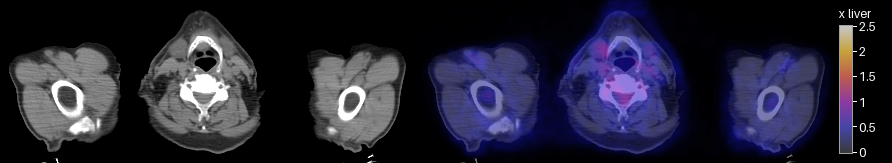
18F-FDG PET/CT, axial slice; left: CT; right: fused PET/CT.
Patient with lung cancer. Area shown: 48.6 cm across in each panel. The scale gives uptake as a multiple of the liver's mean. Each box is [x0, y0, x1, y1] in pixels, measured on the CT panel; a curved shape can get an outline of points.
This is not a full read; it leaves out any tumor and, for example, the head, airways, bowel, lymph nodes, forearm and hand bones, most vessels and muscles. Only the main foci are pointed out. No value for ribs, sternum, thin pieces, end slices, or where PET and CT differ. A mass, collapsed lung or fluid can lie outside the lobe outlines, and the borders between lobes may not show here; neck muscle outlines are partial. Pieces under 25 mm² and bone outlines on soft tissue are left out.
Level of the middle cervical spine.
The left deep back muscles (part) are at [214, 114, 221, 120]. The left humerus is at [339, 86, 364, 120], mean uptake 0.4 times the liver's. Right humerus [52, 80, 82, 116]: mean uptake 0.4 times the liver's. Right scapula at [71, 117, 89, 132]. Cervical vertebrae (parts of two levels) outline 205,74 216,82 221,79 225,86 228,85 225,90 227,97 212,103 206,110 208,117 199,119 200,110 192,101 183,99 181,92 204,105 223,86 218,84 217,89 203,92 191,89 190,83 181,84 186,79 189,82 195,81 196,76 and [181, 86, 192, 96]: mean uptake 0.7 times the liver's.